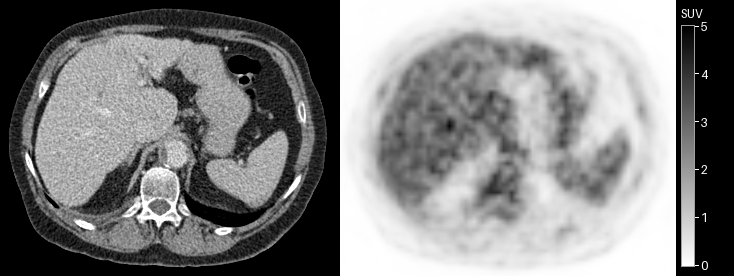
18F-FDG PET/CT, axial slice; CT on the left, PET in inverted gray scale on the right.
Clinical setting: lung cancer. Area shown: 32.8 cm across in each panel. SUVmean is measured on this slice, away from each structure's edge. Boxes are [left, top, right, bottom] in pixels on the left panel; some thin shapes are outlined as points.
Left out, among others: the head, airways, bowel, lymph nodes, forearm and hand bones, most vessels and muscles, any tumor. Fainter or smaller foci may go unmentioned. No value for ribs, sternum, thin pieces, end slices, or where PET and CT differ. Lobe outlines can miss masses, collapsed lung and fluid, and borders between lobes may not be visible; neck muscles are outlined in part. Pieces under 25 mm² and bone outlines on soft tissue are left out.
Level of the lung bases and upper abdomen.
Structures:
Right adrenal gland: [123, 143, 142, 165]
Liver: [35, 34, 207, 205]; SUVmean about 2.7
Left lower lobe: outline 191,206 208,216 211,216 211,211 214,211 219,212 217,216 220,219 225,219 227,214 232,219 245,222 237,225 221,224 207,216 198,215 192,210
Spleen: [206, 131, 288, 205]; SUVmean about 2.4
Stomach: [178, 46, 250, 155]; SUVmean about 2.5
Aorta: [164, 140, 187, 167]; SUVmean about 2.6
Inferior vena cava: [134, 120, 154, 142]; SUVmean about 2.4
Portal and splenic vein: [138, 77, 145, 85] and [138, 57, 145, 64]
Left deep back muscles: [163, 222, 222, 253]; SUVmean about 0.8
Right deep back muscles: [94, 220, 153, 248]; SUVmean about 0.9
Vertebra: [138, 168, 180, 227]; SUVmean about 3.4
Right ribs: [40, 82, 46, 96] and [26, 152, 34, 175] and [123, 202, 140, 216] and [74, 220, 91, 228]
Left ribs: [298, 102, 305, 121] and [285, 174, 300, 196] and [180, 206, 190, 215] and [217, 228, 231, 233]